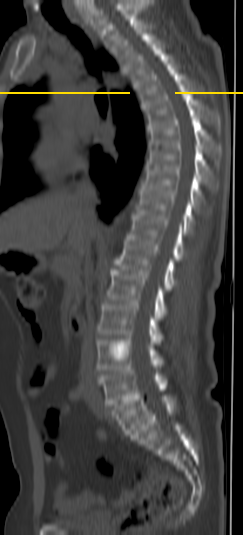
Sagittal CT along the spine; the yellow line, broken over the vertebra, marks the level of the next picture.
Level: T5.
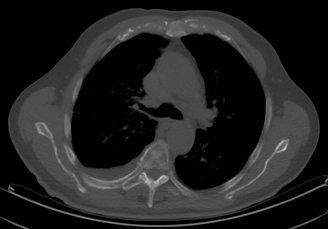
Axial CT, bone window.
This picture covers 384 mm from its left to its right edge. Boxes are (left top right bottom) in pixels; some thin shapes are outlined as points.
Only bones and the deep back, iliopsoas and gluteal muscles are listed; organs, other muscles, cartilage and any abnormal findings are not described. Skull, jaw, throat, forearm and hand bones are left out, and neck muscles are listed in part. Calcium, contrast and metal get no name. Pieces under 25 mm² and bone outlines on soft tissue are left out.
Labeled structures:
T5 vertebra: (140 141 168 169) and (145 177 167 206)
Part of T6: outline 143,172 152,181 157,180 162,175 165,177 154,184 143,180 127,189 123,188 126,183 137,179 and (170 189 177 193)
Left 2nd rib: (227 38 244 56)
Left 3rd rib: (264 99 270 129)
Left 4th rib: (250 144 261 165)
Left 5th rib: (220 176 241 192)
Left 6th rib: (170 172 186 192)
Right 2nd rib: (104 35 123 54)
Right 3rd rib: (72 79 81 101)
Right 4th rib: (65 116 69 137)
Right 5th rib: (65 146 76 164)
Right 6th rib: outline 138,165 140,170 136,176 116,188 99,188 88,184 85,179 115,180 129,174
Sternum: (163 20 191 36)
Left scapula: outline 284,139 288,141 286,148 275,153 269,159 264,171 257,178 238,189 231,198 224,197 227,192 248,183 256,177 277,144
Right scapula: outline 39,122 49,128 59,159 76,176 86,192 80,190 76,180 60,164 51,140 38,131 36,123
Left deep back muscles: (156 186 178 203)
Right deep back muscles: (126 185 147 201)